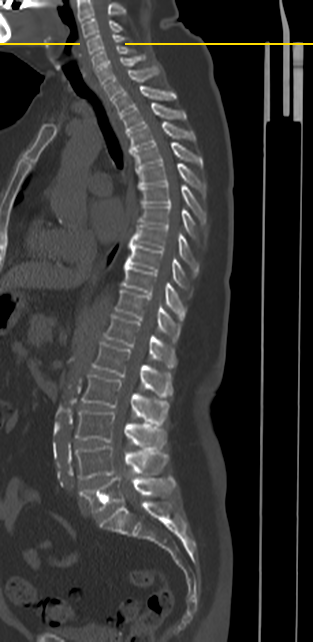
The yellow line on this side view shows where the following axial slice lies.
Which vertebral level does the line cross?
The line runs through the body of C4.
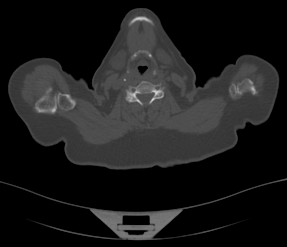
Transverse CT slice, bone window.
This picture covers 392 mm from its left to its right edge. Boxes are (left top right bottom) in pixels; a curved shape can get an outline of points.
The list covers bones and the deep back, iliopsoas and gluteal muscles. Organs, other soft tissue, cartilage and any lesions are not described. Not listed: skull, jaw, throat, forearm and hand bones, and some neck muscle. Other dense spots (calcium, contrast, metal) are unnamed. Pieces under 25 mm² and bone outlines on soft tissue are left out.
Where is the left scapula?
At (236 80 255 95).
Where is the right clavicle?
At (57 94 75 109).
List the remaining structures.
C4: (127 81 163 105)
Left clavicle: (229 84 235 96)
Right scapula: (36 87 57 114)